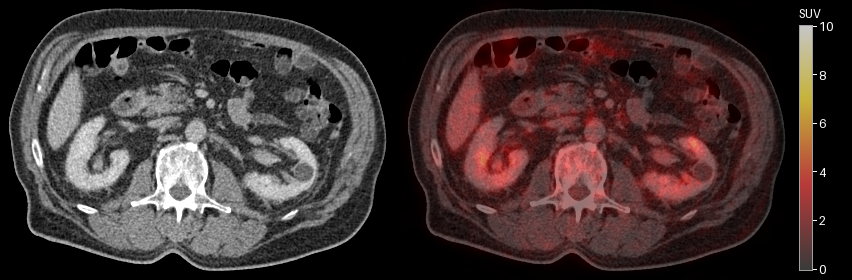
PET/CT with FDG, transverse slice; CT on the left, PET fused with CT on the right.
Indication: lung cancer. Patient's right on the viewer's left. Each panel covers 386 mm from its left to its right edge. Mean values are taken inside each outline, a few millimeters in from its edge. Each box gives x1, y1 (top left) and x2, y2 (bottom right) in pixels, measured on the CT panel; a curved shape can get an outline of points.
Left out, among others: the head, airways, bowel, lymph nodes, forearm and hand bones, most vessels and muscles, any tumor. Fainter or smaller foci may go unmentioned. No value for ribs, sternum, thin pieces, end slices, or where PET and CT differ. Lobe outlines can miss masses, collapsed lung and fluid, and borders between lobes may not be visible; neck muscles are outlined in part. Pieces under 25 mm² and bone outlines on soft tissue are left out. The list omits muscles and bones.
Abdominal level.
The left kidney is at x1=244 y1=137 x2=316 y2=199, SUVmean about 2.3, similar to the liver. Right kidney, x1=66 y1=115 x2=129 y2=188, SUVmean about 2.5, similar to the liver. Liver x1=47 y1=71 x2=82 y2=148: SUVmean about 2.2. The pancreas is at x1=146 y1=83 x2=191 y2=114, SUVmean about 1.2, below the liver. Aorta, x1=186 y1=120 x2=206 y2=141, SUVmean about 1.7, below the liver. Inferior vena cava: x1=150 y1=117 x2=175 y2=127.
Increased uptake in or close to the left kidney lies at x1=291 y1=140 x2=297 y2=147; peak SUV 4.7 in this picture. Increased uptake in or close to the right kidney lies at x1=80 y1=153 x2=87 y2=166; peak SUV 4.7 in this picture.